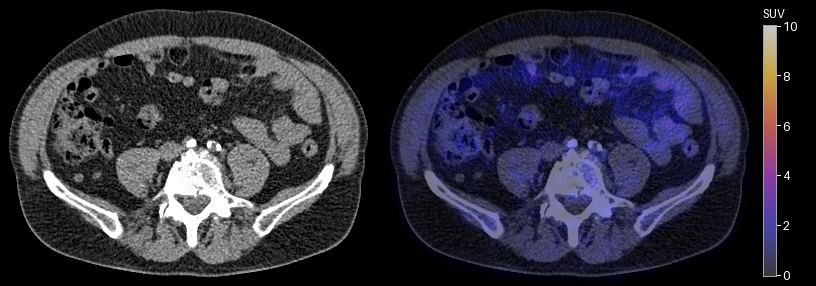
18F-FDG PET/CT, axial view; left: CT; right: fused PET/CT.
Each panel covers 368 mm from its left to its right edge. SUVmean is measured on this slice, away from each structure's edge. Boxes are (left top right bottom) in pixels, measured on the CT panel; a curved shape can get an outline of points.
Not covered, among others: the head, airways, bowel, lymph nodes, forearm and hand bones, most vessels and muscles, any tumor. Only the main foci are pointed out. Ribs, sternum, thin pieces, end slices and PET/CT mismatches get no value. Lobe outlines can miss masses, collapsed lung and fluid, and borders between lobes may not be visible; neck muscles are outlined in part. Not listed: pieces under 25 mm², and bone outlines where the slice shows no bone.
Lower abdomen, at the iliac crests.
[{"structure": "left common iliac artery", "location": "(208 141 221 151)"}, {"structure": "right common iliac artery", "location": "(182 138 194 146)"}, {"structure": "left common iliac vein", "location": "(192 149 202 153)"}, {"structure": "right common iliac vein", "location": "(158 143 179 162)", "uptake": "SUVmean 0.9"}, {"structure": "left deep back muscles", "location": "(202 223 251 260)", "uptake": "SUVmean 0.8"}, {"structure": "right deep back muscles", "location": "(126 217 185 259)", "uptake": "SUVmean 0.7"}, {"structure": "left gluteus medius", "location": "(285 198 316 219)"}, {"structure": "right gluteus medius", "location": "(78 211 96 225)"}, {"structure": "left psoas", "location": "(228 144 267 193)", "uptake": "SUVmean 0.9"}, {"structure": "right psoas", "location": "(117 149 157 191)", "uptake": "SUVmean 0.9"}, {"structure": "right iliacus", "location": "(92 198 111 207)"}, {"structure": "left ilium", "location": "outline 328,163 333,163 333,173 325,188 295,203 264,236 258,236 252,228 255,218 265,209 304,191", "uptake": "SUVmean 1.1"}, {"structure": "right ilium", "location": "outline 46,167 72,194 98,208 116,212 122,226 121,236 116,239 109,236 91,214 51,191 43,177", "uptake": "SUVmean 1.1"}, {"structure": "vertebra", "location": "outline 202,155 217,167 224,190 251,205 229,207 224,212 227,216 211,211 197,224 194,245 188,242 186,224 174,216 165,216 171,205 169,198 189,215 201,214 212,198 205,193 168,193 165,187 175,163 201,158", "uptake": "SUVmean 1.1"}]